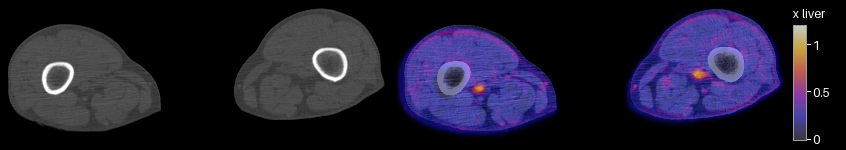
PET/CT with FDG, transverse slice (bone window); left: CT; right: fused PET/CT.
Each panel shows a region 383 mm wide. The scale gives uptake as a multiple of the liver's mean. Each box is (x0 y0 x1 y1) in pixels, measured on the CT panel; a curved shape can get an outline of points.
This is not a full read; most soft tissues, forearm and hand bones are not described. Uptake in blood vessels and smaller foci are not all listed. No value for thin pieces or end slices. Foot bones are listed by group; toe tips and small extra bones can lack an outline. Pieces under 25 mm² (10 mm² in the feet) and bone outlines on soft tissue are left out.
Thigh level.
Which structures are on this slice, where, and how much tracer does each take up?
Structures:
Left femur: (311 47 347 82); about 0.1 x liver
Right femur: (41 61 74 95); about 0.1 x liver